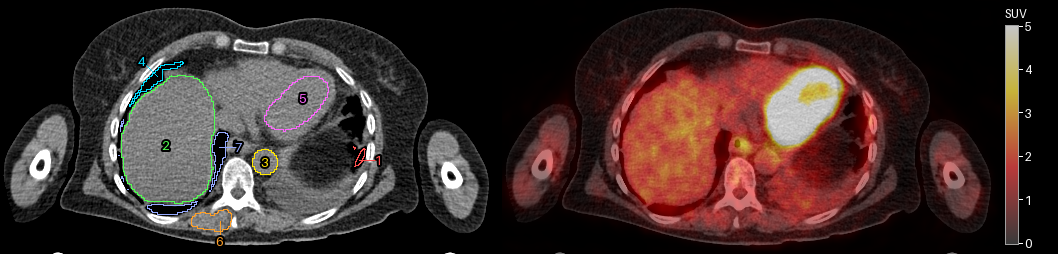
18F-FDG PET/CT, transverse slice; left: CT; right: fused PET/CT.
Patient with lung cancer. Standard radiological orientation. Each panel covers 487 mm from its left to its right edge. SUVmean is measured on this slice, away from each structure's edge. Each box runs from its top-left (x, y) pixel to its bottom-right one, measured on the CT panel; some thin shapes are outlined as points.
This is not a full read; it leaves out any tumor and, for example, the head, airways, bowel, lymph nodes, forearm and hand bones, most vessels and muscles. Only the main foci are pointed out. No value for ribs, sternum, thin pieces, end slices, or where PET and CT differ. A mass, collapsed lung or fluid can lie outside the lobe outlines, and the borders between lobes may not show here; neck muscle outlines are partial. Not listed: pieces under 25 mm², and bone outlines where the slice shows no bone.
Lower chest and upper abdomen.
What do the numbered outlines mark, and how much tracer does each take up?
1: left lower lobe
2: liver, SUVmean about 2.2
3: aorta, SUVmean about 2.0
4: right middle lobe
5: left ventricle, over SUV 5, where the scale ends
6: right deep back muscles, SUVmean about 1.2
7: right lower lobe
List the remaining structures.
Left upper lobe: (340, 96) to (364, 138)
Myocardium: outline (301, 69) (328, 73) (336, 94) (327, 114) (310, 131) (293, 140) (280, 140) (258, 117) (255, 105) (275, 82); over SUV 5, where the scale ends
Right atrium: (208, 75) to (250, 120); SUVmean about 1.7
Right ventricle: (223, 59) to (300, 106); SUVmean about 1.6
Inferior vena cava: (215, 112) to (243, 134)
Left deep back muscles: (240, 210) to (285, 229); SUVmean about 1.0
Left humerus: (441, 162) to (461, 188); SUVmean about 0.8
Right humerus: (30, 149) to (50, 179); SUVmean about 0.8
Sternum: (234, 40) to (268, 52)
Vertebrae (parts of two levels): (211, 158) to (262, 214) and (232, 216) to (236, 226); SUVmean about 1.9
Right ribs: (140, 59) to (162, 81) and (120, 93) to (131, 112) and (111, 119) to (117, 137) and (111, 144) to (116, 160) and (115, 175) to (125, 194) and (149, 215) to (177, 223)
Left ribs: (337, 69) to (353, 84) and (361, 92) to (370, 108) and (368, 115) to (374, 134) and (366, 144) to (373, 161) and (354, 173) to (365, 192) and (303, 209) to (334, 223)